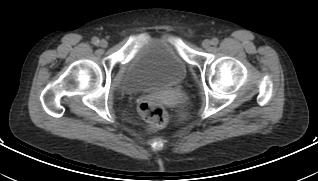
Transverse CT slice, soft-tissue window.
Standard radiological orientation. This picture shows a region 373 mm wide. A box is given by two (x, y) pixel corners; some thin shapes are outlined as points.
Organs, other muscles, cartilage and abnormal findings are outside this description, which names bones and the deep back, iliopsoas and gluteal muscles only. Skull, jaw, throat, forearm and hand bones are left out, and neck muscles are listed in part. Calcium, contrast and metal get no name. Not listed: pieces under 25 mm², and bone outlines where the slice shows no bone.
Pelvis.
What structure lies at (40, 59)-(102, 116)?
Right femur.
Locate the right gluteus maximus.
Outline (35, 113) (107, 130) (131, 141) (142, 149) (143, 155) (137, 158) (82, 139) (54, 133) (36, 122).
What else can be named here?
Left gluteus maximus: outline (275, 101) (281, 104) (280, 115) (262, 129) (223, 138) (189, 151) (183, 152) (177, 148) (178, 143) (190, 135)
Left femur: (209, 57)-(248, 94) and (258, 77)-(271, 104)
Right iliopsoas: (73, 43)-(92, 55)
Left hip bone around the acetabulum: outline (173, 38) (179, 39) (195, 51) (214, 57) (204, 71) (218, 89) (234, 95) (229, 104) (202, 117) (206, 95) (201, 73) (195, 65) (180, 55)
Coccyx or lowest sacrum: (152, 140)-(162, 148)
Right hip bone: outline (142, 34) (147, 39) (134, 55) (128, 61) (116, 64) (111, 70) (106, 99) (110, 119) (105, 119) (82, 99) (105, 84) (106, 73) (102, 60) (121, 49) (130, 37)
Left iliopsoas: (216, 38)-(242, 54)